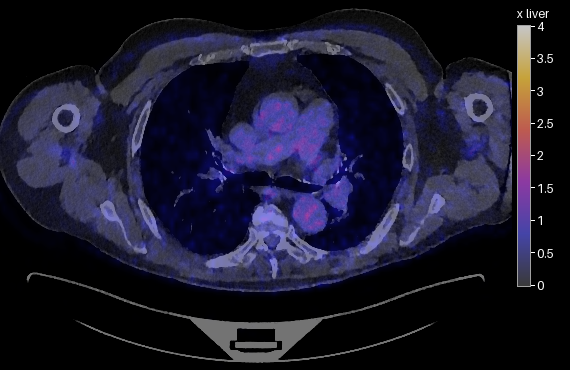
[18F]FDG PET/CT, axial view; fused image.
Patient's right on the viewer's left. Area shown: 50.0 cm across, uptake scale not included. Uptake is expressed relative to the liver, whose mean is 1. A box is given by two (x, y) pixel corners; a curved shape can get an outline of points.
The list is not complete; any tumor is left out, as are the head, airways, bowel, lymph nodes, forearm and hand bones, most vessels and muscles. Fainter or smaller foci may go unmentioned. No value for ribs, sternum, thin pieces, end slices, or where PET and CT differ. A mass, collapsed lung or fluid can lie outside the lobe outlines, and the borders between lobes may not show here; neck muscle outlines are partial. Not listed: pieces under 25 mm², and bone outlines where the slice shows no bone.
Thoracic level.
Lower lobe of the left lung (307, 204)-(380, 249): about 0.3 x liver. Lower lobe of the right lung: outline (250, 190) (260, 200) (252, 206) (241, 242) (225, 254) (195, 252) (235, 225) (239, 207). The upper lobe of the left lung is at (301, 54)-(403, 214), about 0.2 x liver. The upper lobe of the right lung is at (141, 61)-(249, 251), about 0.2 x liver. Aorta (261, 92)-(298, 131) and (293, 196)-(327, 232): about 0.9 x liver. Pulmonary artery (244, 96)-(333, 164) and (309, 171)-(320, 181): about 0.9 x liver. Left paraspinal muscles (278, 258)-(316, 275): about 0.2 x liver. Right paraspinal muscles, (235, 256)-(270, 277), about 0.3 x liver. Left humerus (465, 92)-(493, 120): about 0.2 x liver. The right humerus is at (52, 103)-(79, 131), about 0.3 x liver. Left scapula at outline (434, 195) (440, 195) (443, 198) (443, 206) (424, 221) (415, 237) (407, 245) (402, 245) (401, 241) (409, 238) (421, 225) (430, 209). Right scapula at outline (106, 201) (109, 201) (114, 207) (115, 214) (131, 245) (145, 249) (145, 252) (135, 251) (127, 243) (118, 223) (104, 217) (101, 212) (101, 204). Sternum: (251, 39)-(287, 56). The vertebrae (parts of two levels) are at (252, 204)-(287, 223) and outline (257, 230) (285, 232) (285, 240) (307, 255) (308, 260) (303, 263) (283, 249) (277, 249) (280, 236) (268, 234) (263, 238) (267, 249) (258, 249) (256, 257) (243, 266) (241, 259) (257, 246) and (271, 259)-(276, 278). The right ribs are at outline (151, 96) (150, 112) (143, 125) (142, 137) (132, 154) (135, 125) and (138, 198)-(159, 237) and outline (250, 230) (257, 236) (257, 242) (244, 253) (240, 263) (216, 267) (201, 264) (237, 250) (249, 238). Left ribs at (385, 82)-(404, 112) and (403, 142)-(413, 169) and outline (397, 202) (399, 209) (396, 217) (379, 243) (370, 251) (358, 254) (368, 247) (374, 238) (375, 230) and outline (290, 227) (294, 229) (295, 234) (302, 241) (320, 250) (319, 257) (310, 257) (290, 240) (288, 237).